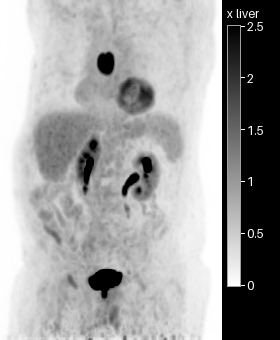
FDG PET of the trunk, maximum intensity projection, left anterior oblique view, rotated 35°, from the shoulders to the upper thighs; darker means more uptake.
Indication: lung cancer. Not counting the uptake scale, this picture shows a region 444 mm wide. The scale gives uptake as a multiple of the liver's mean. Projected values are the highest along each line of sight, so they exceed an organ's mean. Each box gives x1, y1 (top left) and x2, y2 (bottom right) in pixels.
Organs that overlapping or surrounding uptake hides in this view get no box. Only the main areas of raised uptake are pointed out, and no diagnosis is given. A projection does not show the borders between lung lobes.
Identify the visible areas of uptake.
Organs that stand out:
Heart: x1=71 y1=72 x2=156 y2=125; peak uptake 2.3 times the liver's mean
Liver: x1=32 y1=112 x2=118 y2=198; projected value about 1.2 x the liver's mean
Spleen: x1=132 y1=112 x2=183 y2=165; projected value about 0.8 x the liver's mean
Right kidney: x1=73 y1=134 x2=103 y2=195; peak above 2.5 times the liver's mean, the top of the scale
Left kidney: x1=121 y1=154 x2=169 y2=205; peak above 2.5 times the liver's mean, the top of the scale
Urinary bladder: x1=83 y1=267 x2=124 y2=298; peak above 2.5 times the liver's mean, the top of the scale
A focus of increased uptake lies in the chest, right of the midline, at x1=96 y1=52 x2=115 y2=75; peak above 2.5 times the liver's mean, the top of the scale.